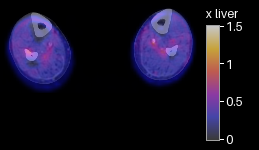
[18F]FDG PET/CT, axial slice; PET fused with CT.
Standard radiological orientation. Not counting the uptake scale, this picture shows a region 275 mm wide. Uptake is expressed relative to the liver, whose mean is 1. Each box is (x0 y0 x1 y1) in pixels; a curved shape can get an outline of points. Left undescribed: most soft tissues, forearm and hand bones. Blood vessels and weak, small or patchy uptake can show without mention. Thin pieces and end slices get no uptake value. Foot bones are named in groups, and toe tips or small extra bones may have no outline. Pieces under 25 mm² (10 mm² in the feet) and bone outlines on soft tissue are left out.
The slice passes through the lower legs.
On this slice:
- Left fibula: (166 45 177 55)
- Right fibula: (25 49 37 60)
- Left tibia: (151 9 171 33); about 0.2 x liver
- Right tibia: (31 12 51 36); about 0.2 x liver